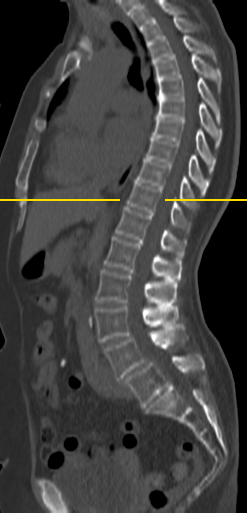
Sagittal CT along the spine; the yellow line, broken over the vertebra, marks the level of the next picture.
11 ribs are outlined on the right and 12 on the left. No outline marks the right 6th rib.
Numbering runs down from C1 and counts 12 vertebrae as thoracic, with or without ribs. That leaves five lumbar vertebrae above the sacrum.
Level: T11.
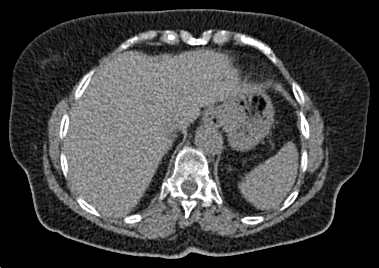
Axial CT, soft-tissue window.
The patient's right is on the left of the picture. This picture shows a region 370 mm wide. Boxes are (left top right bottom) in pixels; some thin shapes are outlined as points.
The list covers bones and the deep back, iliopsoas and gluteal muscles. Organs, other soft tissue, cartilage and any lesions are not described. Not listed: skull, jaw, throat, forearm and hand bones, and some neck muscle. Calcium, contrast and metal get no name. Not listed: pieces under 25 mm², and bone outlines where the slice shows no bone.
Part of T10: (182 202 195 218). T11 at (168 148 210 205). The left rib 6 is at (293 83 303 101). Left rib 7: (302 115 307 136). Left rib 8: (302 151 306 170). Left rib 9: (282 191 296 208). Left rib 10: (242 217 263 222). Left rib 11: (210 184 221 202). Right rib 5: (76 71 93 96). The right rib 7 is at (60 114 67 136). Right rib 8: (60 154 66 174). Right rib 9 at (77 199 98 215). Right rib 10 at (124 216 139 222). Right rib 11 at (162 183 167 194). The sternum is at (185 36 207 44). Left paraspinal muscles: (191 206 238 233). The right paraspinal muscles are at (140 205 181 235).